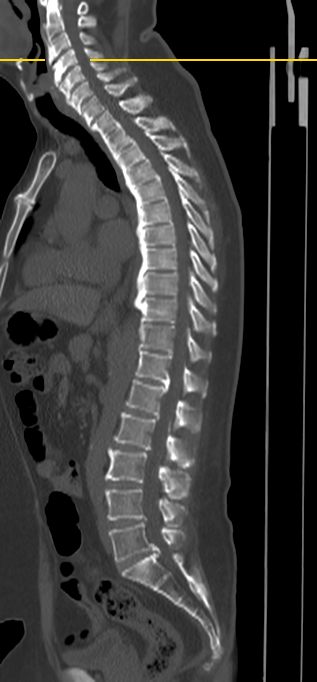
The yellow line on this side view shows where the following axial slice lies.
The line crosses the C4 vertebral body.
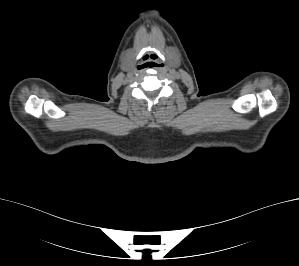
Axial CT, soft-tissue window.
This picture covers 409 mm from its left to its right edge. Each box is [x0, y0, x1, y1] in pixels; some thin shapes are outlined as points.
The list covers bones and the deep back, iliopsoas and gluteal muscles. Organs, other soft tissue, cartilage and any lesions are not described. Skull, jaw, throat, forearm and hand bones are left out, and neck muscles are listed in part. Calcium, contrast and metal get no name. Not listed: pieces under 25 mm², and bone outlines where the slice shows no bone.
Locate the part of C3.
At [148, 70, 155, 72].
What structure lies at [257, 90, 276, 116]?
Left scapula.
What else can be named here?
C4 vertebra: [141, 77, 172, 102] and [132, 93, 145, 98] and [131, 82, 137, 86] and [149, 101, 151, 109]
Right scapula: [25, 96, 44, 117]
Left clavicle: [232, 95, 256, 111]
Right clavicle: [44, 101, 64, 116]